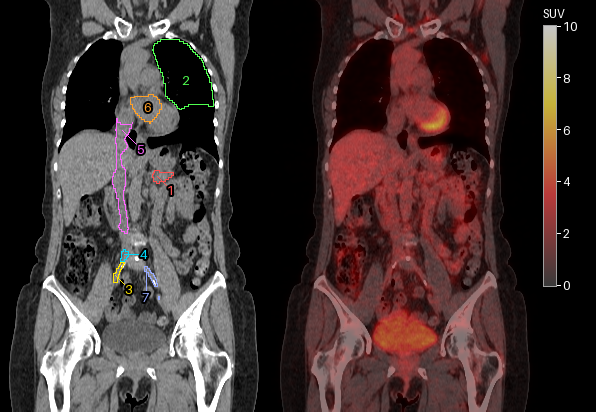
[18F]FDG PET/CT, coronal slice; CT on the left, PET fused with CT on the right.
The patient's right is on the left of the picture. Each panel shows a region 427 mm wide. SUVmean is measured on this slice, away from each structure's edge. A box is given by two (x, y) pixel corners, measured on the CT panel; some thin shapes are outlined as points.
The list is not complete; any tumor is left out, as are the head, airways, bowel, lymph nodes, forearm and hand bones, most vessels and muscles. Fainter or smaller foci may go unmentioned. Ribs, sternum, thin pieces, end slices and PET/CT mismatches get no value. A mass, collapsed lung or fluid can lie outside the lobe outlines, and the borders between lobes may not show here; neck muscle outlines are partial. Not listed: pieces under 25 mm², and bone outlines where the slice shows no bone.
The plane lies in the middle of the trunk.
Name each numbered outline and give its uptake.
1: pancreas, mean SUV 2.6
2: upper lobe of the left lung, mean SUV 0.5
3: right iliac artery
4: right common iliac vein
5: IVC, mean SUV 2.0
6: left atrium, mean SUV 2.3
7: left iliac artery
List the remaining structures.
Bladder: (102, 322)-(165, 353); SUV up to 5.3 here
Liver: (59, 131)-(115, 224) and (121, 148)-(133, 169); mean SUV 2.8
Lower lobe of the left lung: (148, 105)-(218, 162); mean SUV 0.5
Lower lobe of the right lung: (59, 109)-(114, 147) and (127, 131)-(135, 147); mean SUV 0.6
Middle lobe of the right lung: (65, 90)-(117, 113); mean SUV 0.6
Upper lobe of the right lung: (66, 39)-(121, 95); mean SUV 0.5
Stomach with its contents: (148, 148)-(175, 171); mean SUV 2.5
Heart muscle: (148, 103)-(178, 134); mean SUV 4.2
Right atrium: (116, 103)-(133, 123); mean SUV 1.9
Left ventricle: (151, 107)-(170, 124); mean SUV 3.6
Aorta: (125, 49)-(149, 91) and (128, 165)-(141, 222); mean SUV 2.2
Left iliac vein: (128, 258)-(142, 272) and (160, 298)-(169, 310)
Left common iliac vein: (129, 249)-(132, 256)
Pulmonary artery: (137, 67)-(157, 85); mean SUV 2.1
Left gluteus medius: (210, 287)-(230, 347); mean SUV 1.0
Right gluteus medius: (34, 290)-(51, 353); mean SUV 0.9
Left gluteus minimus: (200, 300)-(215, 347); mean SUV 1.1
Right gluteus minimus: (49, 294)-(65, 347); mean SUV 0.9
Left iliopsoas muscle: outline (153, 240) (156, 240) (159, 248) (168, 258) (173, 271) (176, 273) (180, 296) (187, 290) (194, 290) (203, 285) (205, 281) (208, 281) (207, 286) (200, 295) (179, 315) (174, 315) (160, 293) (154, 271); mean SUV 1.0
Right iliopsoas muscle: (63, 264)-(112, 321); mean SUV 1.0
Left iliac bone and acetabulum: outline (215, 272) (220, 272) (223, 275) (225, 286) (216, 287) (204, 298) (198, 316) (198, 325) (201, 330) (199, 334) (188, 332) (174, 340) (173, 355) (170, 355) (171, 337) (177, 320) (212, 282); mean SUV 1.4
Left ischiopubic ramus: (146, 367)-(155, 379)
Right iliac bone and acetabulum: outline (48, 275) (53, 275) (56, 286) (92, 324) (100, 341) (98, 353) (95, 351) (95, 343) (93, 342) (92, 344) (84, 334) (69, 332) (69, 316) (66, 314) (65, 307) (53, 291) (42, 286); mean SUV 1.4
Right pubis: (116, 365)-(123, 375)
Left clavicle: (149, 21)-(168, 36); mean SUV 1.3
Right clavicle: (115, 17)-(130, 36); mean SUV 1.4
Left femur: (176, 331)-(231, 411); mean SUV 0.9
Right femur: (40, 331)-(92, 411); mean SUV 0.9
Vertebra: (135, 257)-(138, 259)
Right ribs: (104, 32)-(116, 38) and (85, 43)-(90, 50) and (74, 56)-(78, 63) and (66, 71)-(70, 76) and (62, 86)-(65, 93) and (61, 101)-(64, 108) and (61, 120)-(65, 126) and (57, 139)-(60, 147) and (54, 163)-(56, 169) and (57, 191)-(59, 198)
Left ribs: (165, 32)-(176, 38) and (190, 43)-(194, 48) and (201, 54)-(206, 61) and (207, 69)-(211, 74) and (212, 84)-(216, 91) and (214, 101)-(217, 108) and (213, 118)-(216, 126) and (214, 137)-(217, 145) and (219, 159)-(221, 168) and (216, 189)-(218, 198)